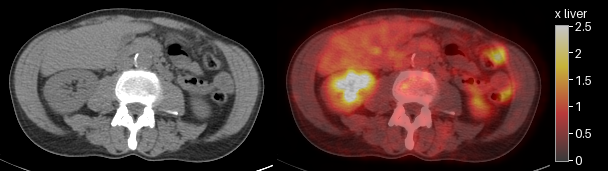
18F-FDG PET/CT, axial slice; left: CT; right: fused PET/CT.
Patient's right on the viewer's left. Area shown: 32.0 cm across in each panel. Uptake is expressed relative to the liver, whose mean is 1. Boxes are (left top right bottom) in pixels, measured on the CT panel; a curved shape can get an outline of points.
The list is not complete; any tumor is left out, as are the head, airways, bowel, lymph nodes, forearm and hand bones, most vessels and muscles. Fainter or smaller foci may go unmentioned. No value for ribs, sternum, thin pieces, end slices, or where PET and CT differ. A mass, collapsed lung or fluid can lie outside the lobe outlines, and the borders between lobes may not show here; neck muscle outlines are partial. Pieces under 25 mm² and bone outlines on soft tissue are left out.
Abdominal level.
| Structure | Location | Uptake |
|---|---|---|
| gallbladder | (121 33 133 44) | - |
| left kidney | (191 97 209 118) | - |
| right kidney | (44 69 94 112) | mean uptake 1.7 times the liver's |
| liver | (40 20 151 76) | mean uptake on this slice 1.0 times the whole liver's mean |
| aorta | (134 51 152 67) | mean uptake 0.8 times the liver's |
| inferior vena cava | (116 57 133 68) | - |
| left deep back muscles | (140 121 181 154) | mean uptake 0.6 times the liver's |
| right deep back muscles | (87 121 126 151) | mean uptake 0.5 times the liver's |
| left psoas | (162 82 183 111) | mean uptake 0.4 times the liver's |
| right psoas | (88 77 114 110) | mean uptake 0.6 times the liver's |
| vertebrae (parts of two levels) | (111 71 156 126) and (169 111 176 114) and outline 125,115 128,115 134,124 143,115 149,124 136,130 134,148 131,148 128,143 130,129 120,124 | - |
Increased uptake in or close to the right kidney lies at (58 71 93 102); peak over 2.5 x liver, where the scale ends.
There is also increased uptake at (217 54 223 59) (peak uptake 2.2 times the liver's mean), outside the named organs.